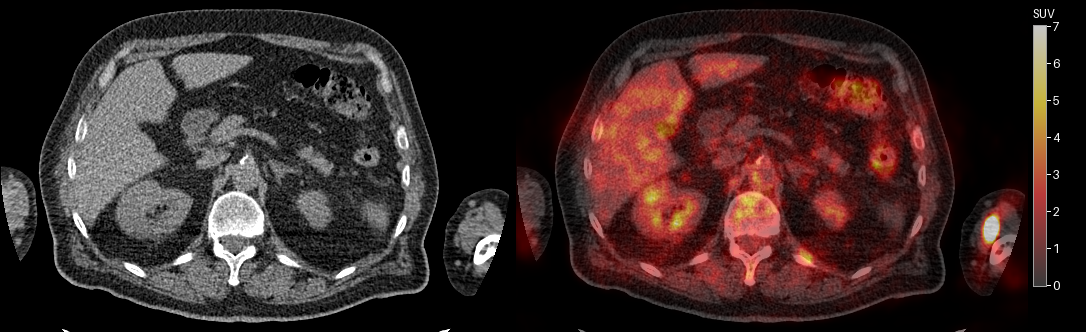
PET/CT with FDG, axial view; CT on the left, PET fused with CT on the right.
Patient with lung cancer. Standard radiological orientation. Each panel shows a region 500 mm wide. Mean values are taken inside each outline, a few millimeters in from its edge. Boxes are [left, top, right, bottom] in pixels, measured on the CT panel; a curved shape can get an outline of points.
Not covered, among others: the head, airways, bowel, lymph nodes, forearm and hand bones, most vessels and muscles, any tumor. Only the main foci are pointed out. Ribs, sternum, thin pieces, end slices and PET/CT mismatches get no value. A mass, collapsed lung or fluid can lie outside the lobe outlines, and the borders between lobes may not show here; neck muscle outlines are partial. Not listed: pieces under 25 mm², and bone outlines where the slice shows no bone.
Abdomen.
Anatomy and uptake:
- Left adrenal gland: [269, 159, 299, 181]
- Left kidney: [297, 190, 331, 227]; SUVmean 2.6, similar to the liver
- Right kidney: [115, 179, 191, 238]; SUVmean 2.9, above the liver
- Liver: [75, 59, 176, 224] and [172, 53, 250, 87]; SUVmean 2.3
- Pancreas: [297, 145, 333, 175] and [211, 115, 243, 141]; SUVmean 1.3, below the liver
- Spleen: [363, 204, 387, 227]
- Aorta: [232, 158, 260, 189]; SUVmean 2.5, similar to the liver
- Inferior vena cava: [197, 153, 225, 167]; SUVmean 1.5, below the liver
- Portal and splenic vein: [223, 128, 276, 144]
- Left deep back muscles: [241, 261, 320, 300]; SUVmean 1.1
- Right deep back muscles: [155, 259, 227, 298]; SUVmean 1.3
- Left humerus: [474, 234, 499, 264]; SUVmean 1.3
- Vertebrae (parts of two levels): [209, 191, 263, 254] and [248, 245, 254, 254] and outline 220,250 225,250 234,256 248,250 253,255 243,260 237,268 236,284 229,283 231,265 225,258 218,257 217,253; SUVmean 3.1
- Right ribs: [76, 118, 87, 139] and [68, 158, 75, 175] and [74, 213, 85, 235] and [175, 255, 191, 263] and [124, 262, 143, 275]
- Left ribs: [396, 128, 407, 147] and [403, 165, 408, 184] and [395, 215, 405, 234] and [280, 257, 298, 265] and [337, 266, 354, 277]
Increased uptake in or close to the right kidney lies at [130, 191, 142, 203], [137, 215, 143, 223] and [155, 213, 167, 227]; brightest of these: peak SUV 6.3 in this picture.
A focus of increased uptake lies in the left arm or shoulder, at [467, 214, 483, 243]; peak above SUV 7, the top of the scale.
Further areas of uptake in the abdomen or pelvis: [287, 254, 295, 262], [142, 126, 149, 134], [357, 161, 363, 167] and [337, 85, 343, 90]; highest among them: peak SUV 5.2 in this picture.